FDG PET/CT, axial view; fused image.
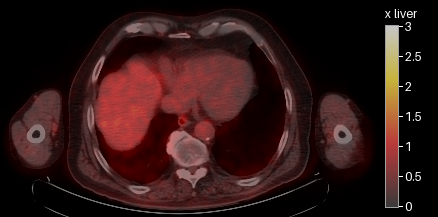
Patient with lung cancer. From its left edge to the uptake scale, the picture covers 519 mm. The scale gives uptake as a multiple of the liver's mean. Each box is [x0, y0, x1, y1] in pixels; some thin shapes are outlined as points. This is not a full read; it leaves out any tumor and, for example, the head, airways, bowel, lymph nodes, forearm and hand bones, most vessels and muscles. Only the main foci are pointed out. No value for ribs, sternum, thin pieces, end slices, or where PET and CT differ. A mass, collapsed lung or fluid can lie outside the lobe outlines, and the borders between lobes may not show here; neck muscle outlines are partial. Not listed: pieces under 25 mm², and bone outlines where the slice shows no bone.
Level of the lung bases and upper abdomen.
On this slice:
Liver: [95, 62, 161, 149]; mean uptake on this slice 1.0 times the whole liver's mean
Left lower lobe: [212, 86, 285, 175]; mean uptake 0.2 times the liver's
Right lower lobe: [97, 115, 177, 183]; mean uptake 0.5 times the liver's
Right middle lobe: outline 139,37 150,38 153,41 149,46 134,47 115,69 99,76 102,67 123,42
Left upper lobe: [252, 45, 280, 89]; mean uptake 0.1 times the liver's
Myocardium: outline 235,60 246,62 252,70 253,84 250,94 235,115 226,119 213,118 202,108 199,95 223,67; mean uptake 0.5 times the liver's
Right atrium: [163, 72, 193, 108]; mean uptake 0.7 times the liver's
Left ventricle: [208, 66, 246, 110]; mean uptake 0.5 times the liver's
Right ventricle: [178, 52, 235, 96]; mean uptake 0.6 times the liver's
Aorta: [195, 121, 214, 139]; mean uptake 0.8 times the liver's
Inferior vena cava: [162, 94, 180, 112]
Left deep back muscles: [198, 179, 232, 195]; mean uptake 0.3 times the liver's
Right deep back muscles: [152, 181, 189, 199]; mean uptake 0.3 times the liver's
Left humerus: [334, 125, 351, 143]; mean uptake 0.2 times the liver's
Right humerus: [27, 124, 44, 143]; mean uptake 0.1 times the liver's
Sternum: [175, 33, 188, 37]
Vertebrae (parts of two levels): [187, 136, 204, 150] and [171, 140, 175, 144] and [169, 148, 206, 166] and [198, 169, 204, 171] and [178, 170, 188, 173] and outline 203,171 205,172 204,174 197,179 193,186 191,182 186,178 180,177 178,175 178,173 184,173 190,176 195,176
Right ribs: [93, 57, 103, 80] and [88, 107, 93, 129] and [94, 148, 109, 173] and [128, 185, 147, 193]
Left ribs: [259, 45, 274, 63] and [284, 89, 291, 111] and [278, 131, 287, 156] and [237, 177, 258, 185]